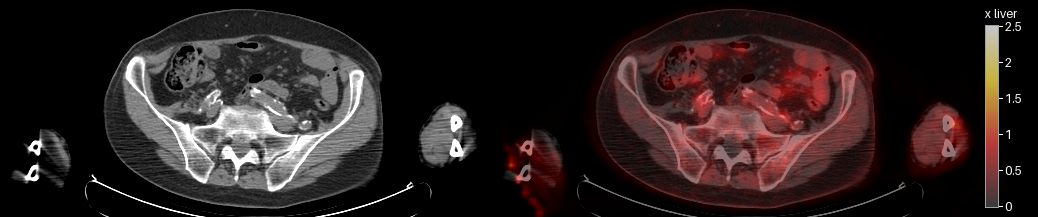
[18F]FDG PET/CT, axial slice; CT on the left, PET fused with CT on the right.
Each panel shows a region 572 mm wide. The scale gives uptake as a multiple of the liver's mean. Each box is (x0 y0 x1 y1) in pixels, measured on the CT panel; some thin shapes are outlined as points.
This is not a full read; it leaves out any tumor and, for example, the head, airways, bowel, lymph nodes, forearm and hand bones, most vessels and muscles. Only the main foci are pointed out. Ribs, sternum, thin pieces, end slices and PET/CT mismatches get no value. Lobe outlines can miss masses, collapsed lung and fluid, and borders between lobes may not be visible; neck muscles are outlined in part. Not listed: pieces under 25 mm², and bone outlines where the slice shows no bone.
The slice passes through the pelvis.
Left iliac artery (250 89 286 115) and (299 120 309 128): mean uptake 0.6 times the liver's. The right iliac artery is at (199 90 220 111). The left iliac vein is at (272 114 291 130). Right iliac vein: (206 104 217 117). Left deep back muscles, (241 167 263 188), mean uptake 0.4 times the liver's. Right deep back muscles, (211 161 231 184), mean uptake 0.4 times the liver's. Left gluteus maximus, (293 163 334 186), mean uptake 0.2 times the liver's. Right gluteus maximus at (157 151 181 170). Left gluteus medius outline 367,90 373,95 375,107 374,122 367,138 346,152 303,168 305,161 325,140 341,131 355,118: mean uptake 0.3 times the liver's. Right gluteus medius outline 125,84 172,135 181,152 179,158 147,136 132,119 125,102: mean uptake 0.2 times the liver's. Left iliacus at outline 346,89 349,92 349,107 345,115 333,126 312,132 319,124 332,118 342,102. Right iliopsoas: (157 97 201 116). The left ilium is at outline 354,70 360,70 363,77 358,104 351,116 314,146 287,182 278,189 269,190 266,171 277,158 288,153 301,136 327,132 345,117 351,101 350,73, mean uptake 0.5 times the liver's. The right ilium is at outline 135,57 141,58 144,63 143,82 151,103 168,118 187,125 192,140 213,163 205,182 193,177 186,169 185,157 175,134 127,80 127,66, mean uptake 0.4 times the liver's. The sacrum is at (191 109 296 161) and outline 227,146 239,160 250,151 254,151 258,159 257,163 245,161 236,171 233,161 230,158 224,158 222,155 223,149, mean uptake 0.5 times the liver's.